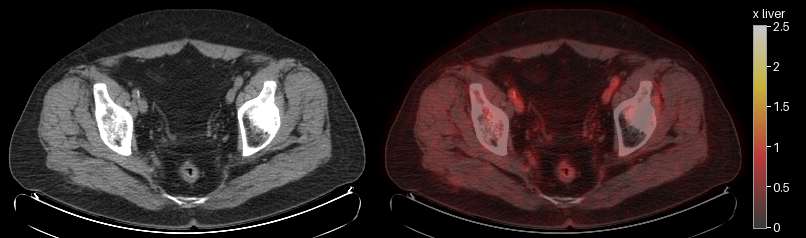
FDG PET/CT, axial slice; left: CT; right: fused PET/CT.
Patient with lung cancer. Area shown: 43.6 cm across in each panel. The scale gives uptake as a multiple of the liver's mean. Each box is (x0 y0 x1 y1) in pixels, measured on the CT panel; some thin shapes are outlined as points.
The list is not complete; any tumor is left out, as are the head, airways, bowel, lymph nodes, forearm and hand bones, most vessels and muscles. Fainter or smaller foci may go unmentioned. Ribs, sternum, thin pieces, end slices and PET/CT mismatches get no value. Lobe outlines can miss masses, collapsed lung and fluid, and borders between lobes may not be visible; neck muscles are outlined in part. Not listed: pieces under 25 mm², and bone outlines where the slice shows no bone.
Pelvic level.
[{"structure": "left external iliac artery", "location": "(234 78 242 89)"}, {"structure": "right external iliac artery", "location": "(132 89 139 100)"}, {"structure": "left external iliac vein", "location": "(226 87 236 103)"}, {"structure": "right external iliac vein", "location": "(138 100 147 113)"}, {"structure": "left gluteus maximus", "location": "outline 320,137 327,140 329,152 323,162 309,171 235,206 218,207 212,204 213,199 236,179", "uptake": "mean uptake 0.3 times the liver's"}, {"structure": "right gluteus maximus", "location": "outline 49,144 120,171 159,195 162,203 154,208 144,207 68,178 49,164", "uptake": "mean uptake 0.3 times the liver's"}, {"structure": "left gluteus medius", "location": "(291 76 323 144)", "uptake": "mean uptake 0.3 times the liver's"}, {"structure": "right gluteus medius", "location": "(41 85 80 149)", "uptake": "mean uptake 0.4 times the liver's"}, {"structure": "left gluteus minimus", "location": "(273 77 299 144)", "uptake": "mean uptake 0.3 times the liver's"}, {"structure": "right gluteus minimus", "location": "outline 76,83 85,89 88,112 103,147 86,136 76,118 73,88", "uptake": "mean uptake 0.3 times the liver's"}, {"structure": "left iliopsoas", "location": "outline 270,64 278,71 277,75 267,79 255,96 239,103 237,98 240,92 258,71", "uptake": "mean uptake 0.3 times the liver's"}, {"structure": "right iliopsoas", "location": "outline 96,72 113,80 130,96 135,106 132,113 119,107 105,86 92,79", "uptake": "mean uptake 0.4 times the liver's"}, {"structure": "left ilium and acetabulum", "location": "(238 81 279 155)", "uptake": "mean uptake 0.2 times the liver's"}, {"structure": "right ilium", "location": "(93 84 131 155)", "uptake": "mean uptake 0.4 times the liver's"}, {"structure": "coccyx or lowest sacrum", "location": "(165 195 205 205)"}]